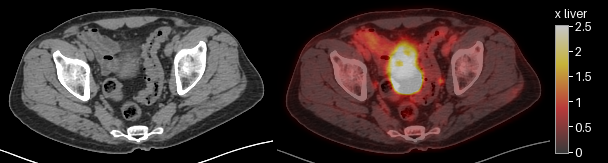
FDG PET/CT, axial view; left: CT; right: fused PET/CT.
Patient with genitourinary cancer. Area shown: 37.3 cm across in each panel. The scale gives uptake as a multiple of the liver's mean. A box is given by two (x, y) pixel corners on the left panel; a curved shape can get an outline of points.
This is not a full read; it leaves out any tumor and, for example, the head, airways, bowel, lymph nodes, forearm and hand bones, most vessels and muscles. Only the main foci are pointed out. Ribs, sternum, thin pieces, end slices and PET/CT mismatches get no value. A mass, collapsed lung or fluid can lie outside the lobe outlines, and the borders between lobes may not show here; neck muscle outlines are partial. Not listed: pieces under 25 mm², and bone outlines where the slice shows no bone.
The slice passes through the pelvis.
Bladder: (124, 55)-(133, 66). The left external iliac or femoral artery is at (172, 34)-(179, 42). Right external iliac or femoral artery: (79, 44)-(86, 51). Left external iliac or femoral vein at (165, 42)-(172, 55). Right external iliac or femoral vein: (86, 50)-(92, 59). Left gluteus maximus, outline (234, 89) (239, 90) (238, 96) (225, 106) (180, 132) (172, 135) (166, 134) (167, 127) (183, 113), about 0.2 x liver. Right gluteus maximus outline (28, 100) (96, 123) (104, 128) (111, 138) (104, 142) (67, 129) (35, 112) (29, 106): about 0.2 x liver. Left gluteus medius (188, 44)-(238, 103): about 0.2 x liver. Right gluteus medius outline (30, 60) (35, 60) (39, 65) (45, 83) (56, 92) (59, 99) (75, 105) (78, 110) (70, 109) (61, 102) (35, 101) (26, 95) (25, 65): about 0.2 x liver. Left gluteus minimus, outline (212, 42) (216, 44) (213, 73) (202, 86) (194, 88) (205, 72), about 0.2 x liver. The right gluteus minimus is at outline (44, 53) (50, 59) (55, 77) (70, 96) (55, 88) (44, 75) (41, 66) (41, 56), about 0.2 x liver. Left iliopsoas muscle, (176, 26)-(210, 49), about 0.2 x liver. Right iliopsoas muscle, (48, 40)-(84, 59), about 0.3 x liver. The left iliac bone and acetabulum are at (174, 41)-(205, 95), about 0.4 x liver. Right iliac bone and acetabulum (53, 51)-(89, 100): about 0.4 x liver. Sacrum, (111, 125)-(163, 141), about 0.4 x liver.
Increased uptake in or close to the bladder lies at (113, 46)-(144, 93); peak above the display maximum of 2.5 x liver. The bladder's area of uptake on PET is larger than its outline on the CT.